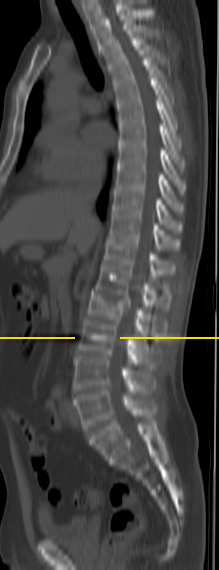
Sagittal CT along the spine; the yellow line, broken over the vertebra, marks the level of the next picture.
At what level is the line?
The line runs through the body of L3.
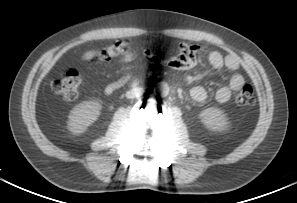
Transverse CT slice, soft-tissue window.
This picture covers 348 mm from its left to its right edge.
Body composition at L3:
Subcutaneous fat: 135 cm²
Visceral fat: 158 cm²
Skeletal muscle: 116 cm², mean density 33 HU